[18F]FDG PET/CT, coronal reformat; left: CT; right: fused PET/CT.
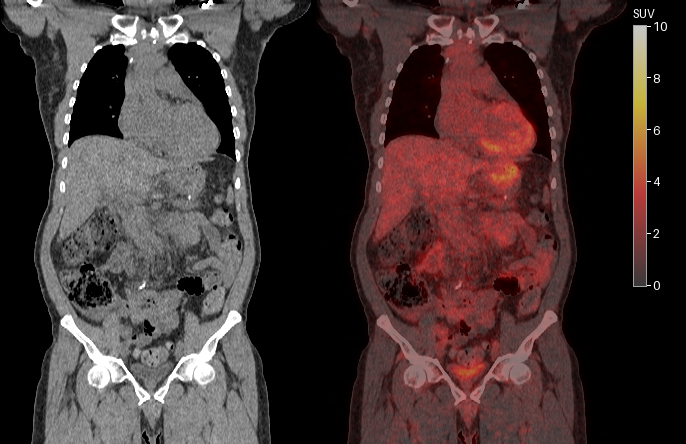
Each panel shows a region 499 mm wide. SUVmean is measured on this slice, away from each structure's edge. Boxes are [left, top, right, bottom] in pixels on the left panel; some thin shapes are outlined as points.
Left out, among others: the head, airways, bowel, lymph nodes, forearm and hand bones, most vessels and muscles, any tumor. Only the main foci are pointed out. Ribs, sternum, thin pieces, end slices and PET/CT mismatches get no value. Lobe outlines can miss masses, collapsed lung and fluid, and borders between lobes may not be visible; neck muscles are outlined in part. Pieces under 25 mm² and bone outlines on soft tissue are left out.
The plane lies in the middle of the trunk.
| Structure | Location | Uptake |
|---|---|---|
| urinary bladder | [130, 362, 171, 381] | peak SUV 4.9 in this picture |
| gallbladder | [97, 202, 102, 207] | - |
| liver | [59, 137, 182, 239] | SUVmean about 2.5 |
| left lower lobe | [218, 146, 234, 158] | - |
| right lower lobe | [100, 131, 121, 138] and [68, 139, 74, 143] | - |
| right middle lobe | [69, 92, 123, 138] | SUVmean about 0.6 |
| left upper lobe | [168, 43, 234, 147] | SUVmean about 0.6 |
| right upper lobe | [77, 45, 126, 95] | SUVmean about 0.6 |
| pancreas | [122, 202, 145, 237] and [173, 199, 196, 209] | SUVmean about 2.2 |
| spleen | [226, 185, 232, 201] | - |
| stomach | [168, 161, 204, 194] | SUVmean about 3.6; in or next to it: peak SUV 5.7 in this picture |
| myocardium | outline 179,103 194,103 198,105 213,122 217,129 218,141 211,153 203,156 188,156 187,154 171,153 162,147 158,134 159,129 171,144 192,152 203,150 213,140 210,127 196,111 172,110 172,107 | SUVmean about 3.4 |
| right atrium | [119, 99, 156, 145] | SUVmean about 2.0 |
| left ventricle | [158, 109, 212, 151] | SUVmean about 2.8 |
| aorta | [136, 52, 164, 111] | SUVmean about 1.9 |
| left iliac artery | [176, 341, 182, 346] | - |
| right common iliac artery | [138, 279, 144, 288] | - |
| left external iliac vein | [174, 347, 182, 357] | - |
| right external iliac vein | [119, 345, 128, 355] | SUVmean about 1.9 |
| pulmonary artery | [153, 69, 178, 89] | SUVmean about 2.1 |
| left gluteus medius | [232, 335, 248, 359] | SUVmean about 0.8 |
| left gluteus minimus | [221, 326, 237, 364] | SUVmean about 0.8 |
| right gluteus minimus | [63, 332, 76, 357] | SUVmean about 0.7 |
| left iliopsoas | [183, 315, 226, 351] and [207, 375, 225, 411] | SUVmean about 0.9 |
| right iliopsoas | [77, 315, 118, 355] and [77, 388, 96, 411] | SUVmean about 1.0 |
| left hip bone | outline 232,309 238,313 240,319 234,325 230,325 227,331 217,339 212,355 207,359 200,359 196,363 190,379 173,377 168,382 166,392 162,397 163,402 159,402 154,396 155,392 165,385 177,363 183,356 199,354 208,339 225,325 | SUVmean about 1.4 |
| right hip bone | outline 65,315 70,315 76,329 93,343 93,346 102,356 119,358 126,370 134,378 135,383 148,393 148,398 139,404 140,399 129,379 112,381 112,378 108,377 108,373 89,357 79,339 63,327 61,320 | SUVmean about 1.3 |
| left clavicle | [159, 15, 181, 36] | SUVmean about 1.3 |
| right clavicle | [112, 15, 137, 35] | SUVmean about 1.3 |
| left femur | [194, 362, 213, 385] | SUVmean about 0.9 |
| right femur | [87, 363, 109, 389] | SUVmean about 1.1 |
| right humerus | [27, 0, 41, 6] | - |
| sternum | [150, 28, 158, 42] and [141, 30, 145, 36] and [133, 37, 135, 42] | - |
| right ribs | [110, 36, 118, 44] and [94, 47, 101, 51] and [80, 64, 86, 72] and [73, 81, 78, 89] and [69, 97, 74, 106] and [65, 114, 69, 123] and [63, 133, 67, 143] and [62, 157, 65, 168] and [60, 182, 64, 190] | - |
| left ribs | [184, 32, 187, 42] and [197, 41, 204, 46] and [213, 52, 218, 61] and [221, 69, 226, 78] and [225, 86, 229, 96] and [230, 107, 235, 115] and [233, 127, 238, 138] and [235, 150, 239, 160] and [235, 178, 239, 186] | - |
On PET there is increased uptake at [140, 367, 160, 376] and [160, 365, 165, 366], in or next to the urinary bladder (highest among them: peak SUV 4.9 in this picture).